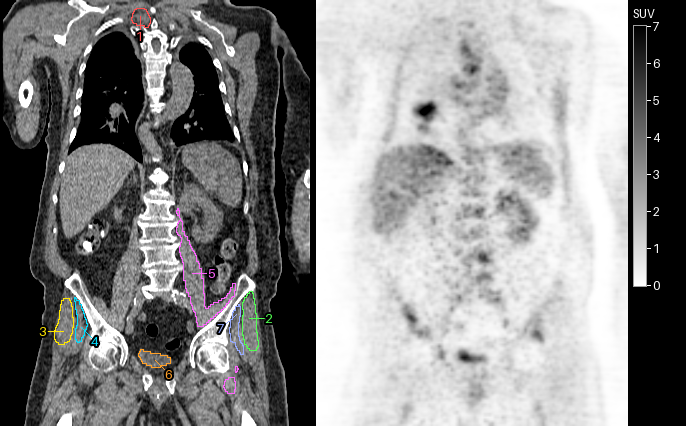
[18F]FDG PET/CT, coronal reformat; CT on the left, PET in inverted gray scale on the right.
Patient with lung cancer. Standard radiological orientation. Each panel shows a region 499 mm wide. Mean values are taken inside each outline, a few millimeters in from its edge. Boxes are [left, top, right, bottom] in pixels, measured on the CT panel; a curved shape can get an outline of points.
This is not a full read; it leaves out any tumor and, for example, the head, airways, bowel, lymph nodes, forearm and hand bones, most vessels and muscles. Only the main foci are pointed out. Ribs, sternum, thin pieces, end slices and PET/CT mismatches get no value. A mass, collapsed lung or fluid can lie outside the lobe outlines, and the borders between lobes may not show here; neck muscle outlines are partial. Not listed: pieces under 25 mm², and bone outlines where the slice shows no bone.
The plane lies in the back part of the trunk.
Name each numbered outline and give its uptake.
1: right deep back muscles, SUVmean 1.3
2: left gluteus medius, SUVmean 0.9
3: right gluteus medius, SUVmean 0.8
4: right gluteus minimus, SUVmean 0.8
5: left iliopsoas, SUVmean 0.8
6: urinary bladder, peak SUV 6.5 in this picture
7: left gluteus minimus, SUVmean 1.0
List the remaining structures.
Right adrenal gland: [127, 173, 135, 181]
Left kidney: [179, 184, 222, 241]; SUVmean 3.0
Right kidney: [112, 206, 121, 219]
Liver: [59, 145, 133, 237]; SUVmean 2.8 away from the foci
Left lower lobe: [171, 43, 234, 145]; SUVmean 0.8
Right lower lobe: [69, 68, 142, 160]; SUVmean 1.1
Right upper lobe: [85, 32, 138, 72]; SUVmean 1.2
Spleen: [182, 141, 241, 205]; SUVmean 2.3
Aorta: [163, 62, 193, 119] and [139, 124, 159, 153]; SUVmean 2.5
Left iliac artery: [171, 289, 190, 311]; SUVmean 2.6
Right iliac artery: [127, 297, 140, 322]; SUVmean 1.8
Left external iliac vein: [186, 319, 193, 331]
Left iliac vein: [161, 293, 171, 301]
Right iliac vein: [135, 283, 142, 297]
Right external iliac vein: [126, 321, 132, 333]
Left deep back muscles: [157, 8, 175, 33]; SUVmean 1.1
Right iliopsoas: outline 133,221 138,235 137,243 140,250 140,275 135,283 133,296 126,311 123,313 121,326 112,327 94,307 87,293 101,298 106,304 112,303 115,274 124,256 124,251 127,249 and [80, 366, 93, 384]; SUVmean 0.9
Left ilium and acetabulum: outline 241,274 246,274 253,281 254,286 252,290 249,290 236,302 229,315 225,328 226,344 222,346 220,344 208,344 202,348 198,354 193,355 194,367 192,367 188,358 190,357 190,345 194,336 200,328 212,321 235,296 238,278; SUVmean 1.7
Left pubic bone: [166, 377, 174, 393]; SUVmean 1.4
Right ilium and acetabulum: outline 73,272 78,274 82,290 93,307 110,327 115,328 121,334 123,341 126,343 128,357 123,362 123,365 120,363 121,355 118,352 115,352 109,346 94,344 91,341 93,330 82,304 79,298 65,286 65,280; SUVmean 1.7 away from the focus
Right pubic bone: [143, 373, 151, 389]
Left femur: [197, 343, 228, 372] and [241, 411, 255, 425]; SUVmean 0.5
Right femur: [88, 342, 116, 371] and [56, 413, 71, 425]; SUVmean 0.6
Left humerus: [304, 169, 309, 187]
Right humerus: [19, 81, 32, 108]; SUVmean 1.0
Left scapula: outline 197,11 199,13 199,18 202,21 217,28 223,36 225,44 232,47 232,55 228,55 224,43 222,42 222,38 215,29 208,27 206,23 199,22 194,18 194,13
Right scapula: outline 70,0 82,0 92,8 104,9 104,12 86,12 82,14 70,24 64,44 59,44 54,38 55,34 62,36 69,21 72,21 79,14 76,8 69,5 68,2; SUVmean 1.0
Vertebrae (parts of 14 levels): [151, 8, 154, 12] and [151, 19, 156, 29] and [169, 24, 172, 29] and [136, 26, 166, 40] and [144, 39, 168, 57] and [145, 58, 166, 74] and [146, 75, 164, 91] and [148, 92, 163, 106] and [152, 109, 160, 112] and [154, 167, 166, 175] and [149, 175, 168, 194] and [139, 197, 173, 219] and [138, 221, 176, 241] and [141, 244, 178, 265] and [143, 268, 180, 290]; SUVmean 2.3 away from the foci
Right ribs: [96, 19, 121, 35] and [130, 28, 137, 35] and [140, 41, 144, 48] and [84, 45, 91, 55] and [80, 64, 84, 74] and [76, 88, 81, 98] and [74, 107, 79, 115] and [69, 128, 75, 142] and [59, 161, 64, 172] and [53, 193, 56, 202] and [53, 227, 55, 232]
Left ribs: [170, 38, 177, 46] and [197, 38, 211, 48] and [168, 54, 170, 61] and [213, 60, 220, 70] and [219, 83, 225, 93] and [225, 103, 229, 113] and [233, 128, 238, 140] and [243, 161, 246, 174] and [244, 203, 246, 211]
Increased uptake in or close to the left kidney lies at [185, 203, 187, 205], [187, 197, 196, 202] and [204, 229, 209, 230]; highest among them: peak SUV 5.0 in this picture.
A focus of increased uptake lies in the right lung field, in or next to the right lower lobe, at [98, 101, 120, 121]; peak above SUV 7, the top of the scale. There is a focus of increased uptake at the edge of the spine (peak SUV 6.1 in this picture), at [152, 66, 160, 74]. There is a focus of increased uptake in the liver (peak SUV 5.7 in this picture), at [115, 152, 135, 164]. A focus of increased uptake lies in the spine, at [162, 253, 171, 262]; peak SUV 5.4 in this picture. There is a focus of increased uptake in the right ilium (peak SUV 5.2 in this picture), at [91, 313, 98, 322]. There is a focus of increased uptake in the liver (peak SUV 5.1 in this picture), at [107, 146, 118, 155].